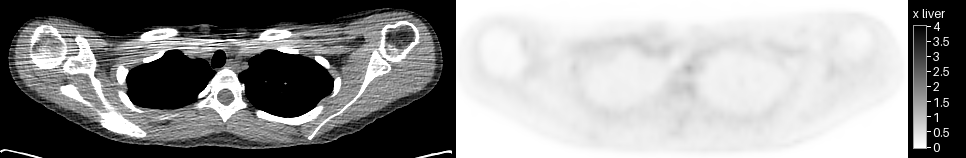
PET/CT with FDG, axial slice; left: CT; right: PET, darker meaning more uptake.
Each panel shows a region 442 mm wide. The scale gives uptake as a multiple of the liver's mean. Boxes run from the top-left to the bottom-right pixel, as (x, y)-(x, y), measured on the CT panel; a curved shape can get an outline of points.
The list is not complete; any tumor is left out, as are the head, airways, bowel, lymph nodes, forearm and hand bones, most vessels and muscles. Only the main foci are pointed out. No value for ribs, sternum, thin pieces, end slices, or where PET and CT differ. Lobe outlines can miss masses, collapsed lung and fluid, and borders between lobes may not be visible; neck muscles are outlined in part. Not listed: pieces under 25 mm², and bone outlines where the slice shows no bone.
Thoracic level.
Anatomy and uptake:
- Left upper lobe: (240, 51)-(331, 115); mean uptake 0.2 times the liver's
- Right upper lobe: (127, 51)-(212, 109); mean uptake 0.2 times the liver's
- Left deep back muscles: (229, 111)-(258, 133); mean uptake 0.4 times the liver's
- Right deep back muscles: (188, 109)-(221, 130); mean uptake 0.4 times the liver's
- Left clavicle: (258, 30)-(291, 40)
- Right clavicle: (139, 29)-(176, 41)
- Left humerus: (378, 21)-(418, 62); mean uptake 0.2 times the liver's
- Right humerus: (30, 26)-(67, 69); mean uptake 0.1 times the liver's
- Left scapula: outline (374, 51) (378, 51) (388, 61) (390, 65) (389, 70) (376, 76) (354, 101) (341, 112) (327, 120) (313, 136) (309, 138) (309, 136) (324, 120) (339, 112) (356, 96) (362, 85) (367, 66); mean uptake 0.5 times the liver's
- Right scapula: outline (78, 36) (86, 40) (94, 59) (92, 76) (101, 85) (104, 102) (112, 112) (136, 124) (143, 135) (106, 127) (98, 114) (102, 103) (89, 78) (63, 71) (64, 61) (79, 52) and (59, 85)-(89, 104); mean uptake 0.4 times the liver's
- Vertebrae (parts of two levels): (212, 69)-(236, 84) and (197, 81)-(245, 119)
- Right ribs: (143, 52)-(162, 62) and (117, 68)-(127, 84) and (199, 85)-(210, 96) and (120, 92)-(142, 111)
- Left ribs: (279, 48)-(298, 53) and (316, 57)-(328, 67) and (332, 78)-(339, 96) and outline (316, 108) (321, 108) (315, 116) (301, 124) (272, 121) (256, 113) (265, 112) (275, 117) (293, 118)